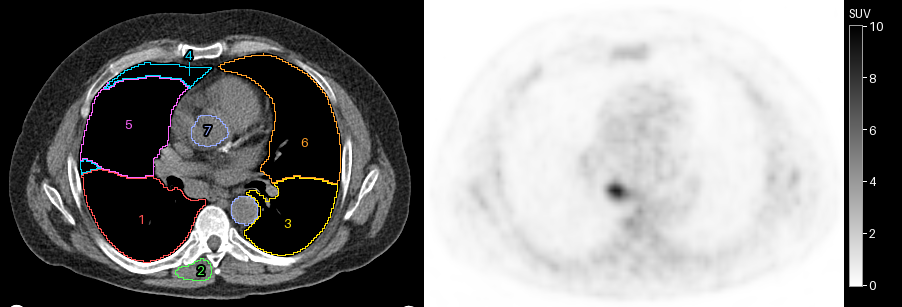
PET/CT with FDG, transverse slice; CT on the left, PET in inverted gray scale on the right.
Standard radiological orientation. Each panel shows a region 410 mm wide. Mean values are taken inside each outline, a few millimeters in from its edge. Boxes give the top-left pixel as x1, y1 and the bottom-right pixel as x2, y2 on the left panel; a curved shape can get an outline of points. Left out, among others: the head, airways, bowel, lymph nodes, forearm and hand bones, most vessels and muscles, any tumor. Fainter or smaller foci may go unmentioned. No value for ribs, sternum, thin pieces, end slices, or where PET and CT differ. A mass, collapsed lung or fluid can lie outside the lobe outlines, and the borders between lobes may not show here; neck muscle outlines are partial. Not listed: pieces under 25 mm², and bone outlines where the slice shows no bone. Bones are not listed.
The slice passes through the chest.
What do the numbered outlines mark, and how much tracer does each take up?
1: right lower lobe, SUVmean 0.6
2: right deep back muscles, SUVmean 1.2
3: left lower lobe, SUVmean 0.6
4: right upper lobe
5: right middle lobe, SUVmean 0.4
6: left upper lobe, SUVmean 0.4
7: aorta, SUVmean 1.9
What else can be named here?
Left atrium: x1=217 y1=169 x2=227 y2=177
Right atrium: x1=171 y1=96 x2=194 y2=137; SUVmean 1.3
Right ventricle: x1=208 y1=76 x2=260 y2=125; SUVmean 1.4
Pulmonary artery: x1=160 y1=163 x2=197 y2=177 and x1=269 y1=187 x2=277 y2=195 and x1=235 y1=124 x2=247 y2=129; SUVmean 1.5
Left deep back muscles: x1=221 y1=256 x2=260 y2=277; SUVmean 1.5
A focus of increased uptake lies in the chest, right of the midline, next to the right lower lobe, at x1=181 y1=180 x2=212 y2=201; peak SUV 8.9 in this picture.